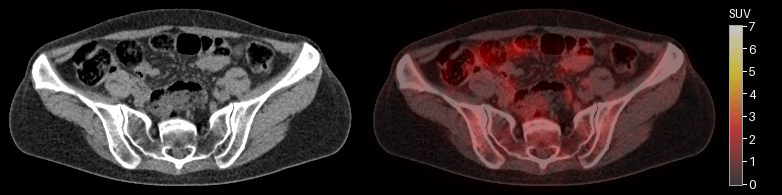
18F-FDG PET/CT, axial view; left: CT; right: fused PET/CT.
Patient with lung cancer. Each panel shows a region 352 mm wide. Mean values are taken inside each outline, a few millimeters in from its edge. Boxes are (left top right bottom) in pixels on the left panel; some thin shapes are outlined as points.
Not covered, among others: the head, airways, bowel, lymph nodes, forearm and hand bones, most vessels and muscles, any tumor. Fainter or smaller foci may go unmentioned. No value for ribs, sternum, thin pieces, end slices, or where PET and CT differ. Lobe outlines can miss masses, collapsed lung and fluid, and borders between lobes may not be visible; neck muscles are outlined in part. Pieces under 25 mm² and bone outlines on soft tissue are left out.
Pelvic level.
Structures:
- Right iliac artery: (133 79 137 86)
- Left iliac vein: (215 89 229 101)
- Right iliac vein: (132 87 143 97)
- Left deep back muscles: (187 162 211 171)
- Right deep back muscles: (144 158 172 172); SUVmean about 0.7
- Left gluteus maximus: (243 124 288 158); SUVmean about 0.6
- Right gluteus maximus: (84 135 109 157)
- Left gluteus medius: outline 312,73 317,73 317,83 311,100 265,131 250,135 253,121 264,105; SUVmean about 0.6
- Right gluteus medius: outline 41,90 60,93 82,105 102,124 105,138 98,140 79,124 50,111 41,100; SUVmean about 0.6
- Left iliopsoas: outline 294,58 293,66 279,81 254,97 240,97 227,91 221,83 229,70 240,69 245,72 252,89 282,72; SUVmean about 0.7
- Right iliopsoas: (80 72 132 103); SUVmean about 0.8
- Left ilium: outline 305,43 318,52 316,67 266,98 253,115 241,153 230,165 221,168 216,157 230,145 234,104 252,100 278,83 294,67; SUVmean about 1.1
- Right ilium: outline 41,54 58,79 70,88 92,100 120,106 124,140 140,158 134,168 125,168 113,156 104,124 91,106 74,94 36,87 32,69; SUVmean about 1.1
- Sacrum: (122 107 230 168); SUVmean about 1.2